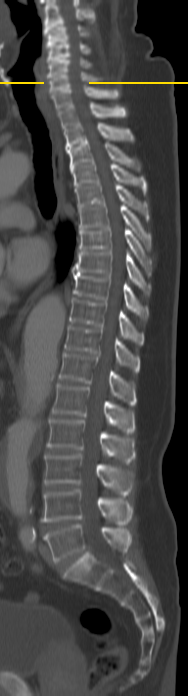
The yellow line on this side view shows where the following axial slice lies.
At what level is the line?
The line runs through the body of C6.
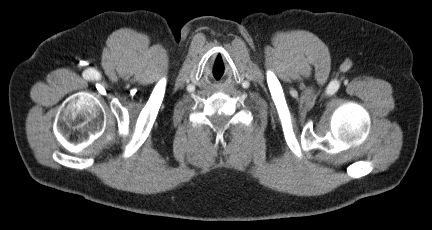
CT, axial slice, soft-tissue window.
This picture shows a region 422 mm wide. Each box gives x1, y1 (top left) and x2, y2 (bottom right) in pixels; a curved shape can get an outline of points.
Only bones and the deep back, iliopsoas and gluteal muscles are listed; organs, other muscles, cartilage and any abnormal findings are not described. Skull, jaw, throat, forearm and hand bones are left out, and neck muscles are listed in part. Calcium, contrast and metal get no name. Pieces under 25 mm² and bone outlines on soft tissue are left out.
C6 vertebra at x1=194 y1=93 x2=245 y2=113 and x1=189 y1=114 x2=211 y2=127 and x1=215 y1=130 x2=225 y2=144 and x1=231 y1=119 x2=248 y2=124. Part of C7: x1=232 y1=110 x2=251 y2=121. Left clavicle: outline 267,70 274,74 280,85 300,155 287,142 267,82. The right clavicle is at outline 164,76 165,88 148,134 132,153 125,155 126,144 138,118. The left humerus is at x1=329 y1=103 x2=369 y2=147. The right humerus is at x1=54 y1=92 x2=105 y2=152. Left scapula at x1=299 y1=123 x2=349 y2=153 and x1=347 y1=161 x2=371 y2=177. The right scapula is at x1=101 y1=100 x2=132 y2=141 and x1=54 y1=153 x2=92 y2=168. The left deep back muscles (part) are at x1=231 y1=134 x2=242 y2=152. Right deep back muscles (part): x1=195 y1=139 x2=205 y2=150.